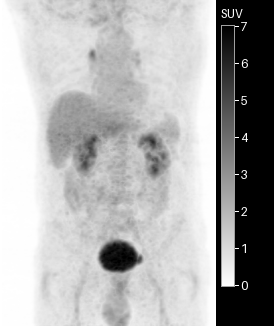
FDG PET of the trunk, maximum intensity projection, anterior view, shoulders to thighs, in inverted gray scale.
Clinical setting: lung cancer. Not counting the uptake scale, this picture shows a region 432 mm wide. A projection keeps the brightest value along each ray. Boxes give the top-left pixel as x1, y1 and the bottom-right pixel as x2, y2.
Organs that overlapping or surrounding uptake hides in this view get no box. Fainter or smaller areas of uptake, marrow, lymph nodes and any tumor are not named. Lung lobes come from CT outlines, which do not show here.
Visible uptake, head to foot:
Heart: x1=89 y1=68 x2=151 y2=117; peak SUV 2.8 in this picture
Spleen: x1=142 y1=115 x2=181 y2=147; projected value about SUV 1.9
Left kidney: x1=134 y1=131 x2=171 y2=185; peak SUV 5.8 in this picture
Right kidney: x1=67 y1=134 x2=103 y2=182; peak SUV 5.3 in this picture
Urinary bladder: x1=97 y1=239 x2=142 y2=273; peak above SUV 7, the top of the scale
Focal uptake in the right lung field, in or next to the right upper lobe, at x1=88 y1=50 x2=94 y2=59: peak SUV 3.9 in this picture.